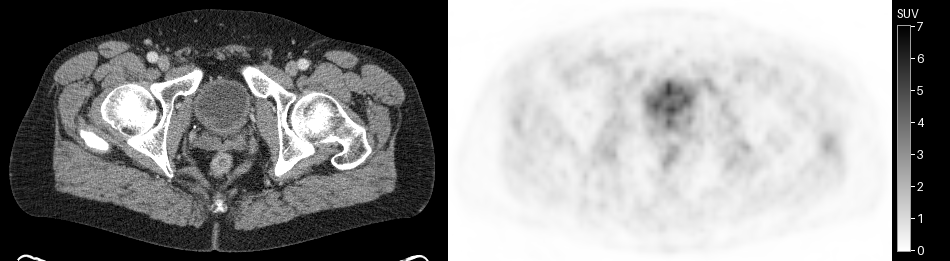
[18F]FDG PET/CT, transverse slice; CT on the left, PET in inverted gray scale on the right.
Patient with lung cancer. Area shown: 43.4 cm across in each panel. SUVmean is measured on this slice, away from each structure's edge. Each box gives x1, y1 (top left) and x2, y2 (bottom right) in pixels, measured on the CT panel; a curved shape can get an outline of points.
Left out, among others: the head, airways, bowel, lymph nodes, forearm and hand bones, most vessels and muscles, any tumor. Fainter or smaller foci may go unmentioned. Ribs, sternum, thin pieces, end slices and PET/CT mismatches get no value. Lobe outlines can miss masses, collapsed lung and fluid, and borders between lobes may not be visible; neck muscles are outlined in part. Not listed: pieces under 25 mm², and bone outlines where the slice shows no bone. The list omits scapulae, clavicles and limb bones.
The slice passes through the pelvis.
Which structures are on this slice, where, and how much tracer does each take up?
Left iliac or femoral artery: x1=298 y1=58 x2=308 y2=69. Right iliac or femoral artery at x1=147 y1=52 x2=157 y2=62. Left iliac or femoral vein at x1=286 y1=61 x2=297 y2=75. Right iliac or femoral vein: x1=158 y1=56 x2=169 y2=69. Left gluteus maximus, x1=238 y1=161 x2=391 y2=228, SUVmean 0.6. Right gluteus maximus x1=58 y1=149 x2=199 y2=223: SUVmean 0.7. The right gluteus medius is at x1=60 y1=103 x2=83 y2=142, SUVmean 1.4. Left iliopsoas, x1=307 y1=63 x2=351 y2=108, SUVmean 0.9. Right iliopsoas x1=110 y1=53 x2=146 y2=75: SUVmean 0.8. Left hip bone, outline 249,66 296,95 286,110 286,125 313,146 311,154 280,175 275,174 280,154 277,104 253,94 243,75 243,69, SUVmean 1.5. Right hip bone, outline 193,70 202,72 199,85 177,101 169,118 165,149 171,171 166,174 151,157 133,148 129,138 156,127 161,120 163,106 150,91 150,86 180,78, SUVmean 1.2. Coccyx or lowest sacrum at x1=215 y1=200 x2=223 y2=211.
There is also increased uptake at x1=215 y1=83 x2=233 y2=98, x1=217 y1=103 x2=229 y2=114, x1=204 y1=99 x2=213 y2=110 and x1=232 y1=95 x2=240 y2=105 (highest among them: peak SUV 5.5 in this picture).